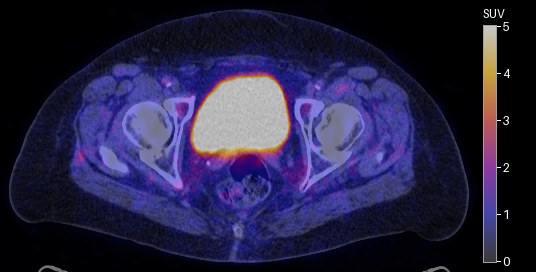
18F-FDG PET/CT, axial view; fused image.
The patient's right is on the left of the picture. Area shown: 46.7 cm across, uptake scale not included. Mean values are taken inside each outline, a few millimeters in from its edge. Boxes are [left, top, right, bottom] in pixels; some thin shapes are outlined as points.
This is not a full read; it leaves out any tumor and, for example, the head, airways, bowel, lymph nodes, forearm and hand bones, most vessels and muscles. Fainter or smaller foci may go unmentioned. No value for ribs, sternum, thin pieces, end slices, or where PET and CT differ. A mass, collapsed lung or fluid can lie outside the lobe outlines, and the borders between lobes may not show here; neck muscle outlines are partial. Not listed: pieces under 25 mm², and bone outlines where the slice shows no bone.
The slice passes through the pelvis.
[{"structure": "urinary bladder", "location": "[191, 73, 289, 151]", "uptake": "peak above SUV 5, the top of the scale"}, {"structure": "left external iliac or femoral artery", "location": "[315, 79, 325, 89]"}, {"structure": "right external iliac or femoral artery", "location": "[162, 76, 170, 86]"}, {"structure": "left external iliac or femoral vein", "location": "[305, 82, 314, 94]"}, {"structure": "right external iliac or femoral vein", "location": "[171, 79, 179, 91]"}, {"structure": "left gluteus maximus", "location": "outline 402,164 407,164 410,178 407,188 393,197 343,212 299,234 272,235 266,231 266,224 275,216 312,199 381,178", "uptake": "SUVmean 0.7"}, {"structure": "right gluteus maximus", "location": "outline 78,167 87,167 122,186 178,202 204,218 210,224 210,232 195,234 175,228 100,197 78,185 75,180", "uptake": "SUVmean 0.7"}, {"structure": "left gluteus medius", "location": "[377, 159, 391, 171]"}, {"structure": "right gluteus medius", "location": "[80, 121, 104, 166]", "uptake": "SUVmean 1.1"}, {"structure": "left gluteus minimus", "location": "[376, 127, 379, 138]"}, {"structure": "left iliopsoas", "location": "[322, 76, 356, 101]", "uptake": "SUVmean 1.3"}, {"structure": "right iliopsoas", "location": "[132, 75, 162, 97]", "uptake": "SUVmean 0.8"}, {"structure": "left hip bone around the acetabulum", "location": "outline 300,98 316,99 324,106 311,119 312,143 337,154 350,153 341,165 315,180 305,191 300,186 308,171 308,152 302,126 294,112 295,99", "uptake": "SUVmean 1.0"}, {"structure": "right hip bone around the acetabulum", "location": "outline 191,96 194,96 193,111 182,126 176,156 176,169 181,179 181,188 177,188 145,163 140,152 171,143 176,126 163,102", "uptake": "SUVmean 1.0"}, {"structure": "coccyx or lowest sacrum", "location": "[234, 224, 242, 237]"}, {"structure": "left femur", "location": "[315, 103, 364, 153] and [375, 152, 382, 160]", "uptake": "SUVmean 0.5"}, {"structure": "right femur", "location": "[122, 101, 171, 151] and [100, 144, 127, 172]", "uptake": "SUVmean 0.6"}]